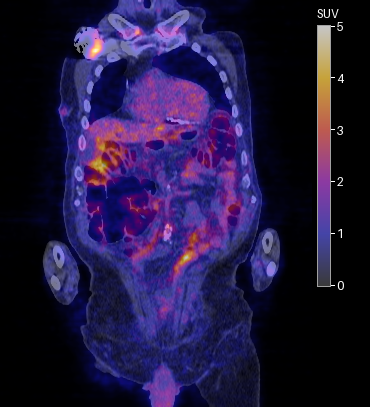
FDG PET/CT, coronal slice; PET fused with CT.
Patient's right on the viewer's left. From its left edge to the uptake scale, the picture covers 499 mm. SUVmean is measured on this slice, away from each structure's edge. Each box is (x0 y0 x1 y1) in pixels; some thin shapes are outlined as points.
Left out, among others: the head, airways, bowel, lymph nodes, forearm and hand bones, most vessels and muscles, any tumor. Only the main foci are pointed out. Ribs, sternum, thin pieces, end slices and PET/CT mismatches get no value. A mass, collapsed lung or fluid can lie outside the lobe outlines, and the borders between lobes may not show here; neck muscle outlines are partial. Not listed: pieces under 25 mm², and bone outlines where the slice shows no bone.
The plane lies in the front part of the trunk.
Gallbladder (83 139 103 164): SUVmean 1.9. Liver (88 118 171 143): SUVmean 2.2. Left lower lobe: (214 88 220 95). Right middle lobe (90 84 125 123): SUVmean 0.6. Left upper lobe, outline 175,49 189,49 192,53 203,58 217,73 221,89 229,105 229,112 218,108 216,101 199,83 173,76 153,65 155,58 171,53, SUVmean 0.6. Right upper lobe, (96 62 125 85), SUVmean 0.5. The stomach is at (143 139 168 155) and (177 129 199 143), SUVmean 1.3. Myocardium (165 79 208 121): SUVmean 1.8. Left ventricle (174 86 203 117): SUVmean 2.0. Right ventricle, (129 71 178 121), SUVmean 1.7. The aorta is at (164 225 168 239). Left clavicle (157 9 188 37): SUVmean 1.1. Right clavicle (108 13 138 38): SUVmean 1.2. Sternum: (131 32 165 55). Right ribs: (108 53 120 61) and (96 66 102 76) and (87 83 93 93) and (84 101 90 112) and (82 116 88 128) and (79 137 84 149) and (75 167 79 173). The left ribs are at (179 34 184 44) and (191 43 199 52) and (207 56 215 65) and (219 71 225 82) and (225 88 229 98) and (232 107 236 117) and (235 124 241 136) and (241 152 246 164) and (244 174 248 183) and (251 195 255 202).
A focus of increased uptake lies in the chest, right of the midline, at (90 39 100 55); peak SUV 4.8 in this picture.
There is also increased uptake at (182 255 188 260) (peak above SUV 5, the top of the scale), outside the named organs. Uptake is also increased at (94 161 105 170) (peak SUV 4.7 in this picture).